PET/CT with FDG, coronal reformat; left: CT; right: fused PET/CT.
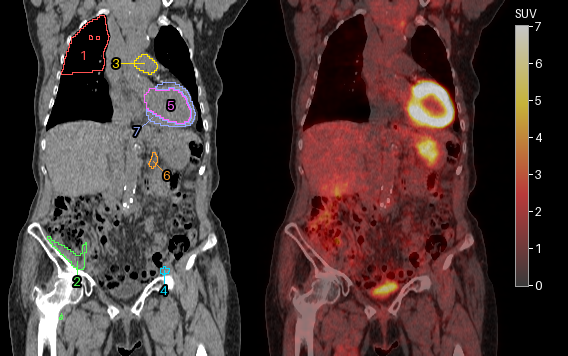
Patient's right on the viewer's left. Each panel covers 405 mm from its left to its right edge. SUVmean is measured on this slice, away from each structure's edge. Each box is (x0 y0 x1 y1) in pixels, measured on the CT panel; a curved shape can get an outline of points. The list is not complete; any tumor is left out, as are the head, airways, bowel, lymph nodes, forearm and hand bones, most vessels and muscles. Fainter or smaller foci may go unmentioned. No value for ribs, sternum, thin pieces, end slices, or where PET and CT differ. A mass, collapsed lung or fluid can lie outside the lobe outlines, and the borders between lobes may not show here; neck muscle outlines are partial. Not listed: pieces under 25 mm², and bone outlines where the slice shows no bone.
The plane lies in the middle of the trunk.
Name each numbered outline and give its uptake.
1: upper lobe of the right lung, mean SUV 0.4
2: right iliopsoas muscle, mean SUV 1.5
3: pulmonary artery, mean SUV 0.9
4: left external iliac or femoral vein
5: left ventricle, mean SUV 4.7
6: pancreas
7: heart muscle, mean SUV 6.7
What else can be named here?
Bladder: (110 283 141 297); SUV up to 6.3 here
Liver: (45 120 110 196) and (162 129 196 140) and (123 129 129 140); mean SUV 1.9
Lower lobe of the right lung: (46 103 112 128); mean SUV 0.3
Middle lobe of the right lung: (54 71 110 104); mean SUV 0.4
Upper lobe of the left lung: outline 162,26 172,26 173,29 178,32 178,35 181,37 188,51 197,92 196,100 199,107 200,118 199,128 197,128 196,126 199,117 198,109 190,90 185,85 183,85 173,72 171,72 166,66 162,65 156,57 155,39; mean SUV 0.4
Stomach with its contents: (144 131 188 168); mean SUV 4.0
Left lobe of the thyroid: (129 0 140 10)
Right lobe of the thyroid: (125 0 128 8)
Right atrium: (111 86 131 115); mean SUV 0.5
Aorta: (122 144 137 209) and (122 34 147 59) and (124 67 145 91); mean SUV 1.3
Left iliac or femoral artery: (164 262 171 267)
Right iliac artery: (87 260 90 265)
Right external iliac or femoral vein: (87 264 91 271)
IVC: (107 109 131 196); mean SUV 1.2
Portal or splenic vein: (146 157 149 162)
Right gluteus medius: (21 244 36 291); mean SUV 1.0
Right gluteus minimus: (32 238 50 286); mean SUV 0.5
Left iliopsoas muscle: outline 203,242 199,252 193,254 185,264 186,271 192,274 196,289 192,314 188,316 181,301 179,281 169,268 183,253 190,251; mean SUV 1.1
Left acetabulum and pubis: outline 158,275 171,275 173,284 171,288 163,291 152,289 143,298 139,318 132,312 132,305; mean SUV 0.9
Left iliac bone: (201 234 216 250)
Left pelvic bone: (186 255 195 269)
Right iliac bone and acetabulum: outline 33,221 39,223 47,241 73,268 81,270 92,279 94,284 89,295 85,293 85,289 82,289 77,282 57,276 57,266 54,260 50,258 37,238 29,233 27,229 28,225; mean SUV 0.9
Right pubis: (107 305 117 319)
Left clavicle: (162 0 171 5)
Left femur: (196 343 206 355)
Right femur: (32 277 82 355); mean SUV 0.6
Right ribs: (97 9 107 16) and (79 21 86 29) and (66 36 70 44) and (60 54 63 63) and (56 71 59 78) and (54 86 58 93) and (49 99 53 106) and (44 114 48 125) and (41 139 44 149) and (41 167 45 171)
Left ribs: (159 17 168 23) and (176 28 181 35) and (189 49 192 57) and (194 69 196 76) and (197 86 200 95) and (200 103 203 111) and (203 120 206 128) and (205 142 208 151) and (199 165 204 173)
Focal uptake in the chest, left of the midline, at (142 21 147 25): SUV up to 3.4 here.